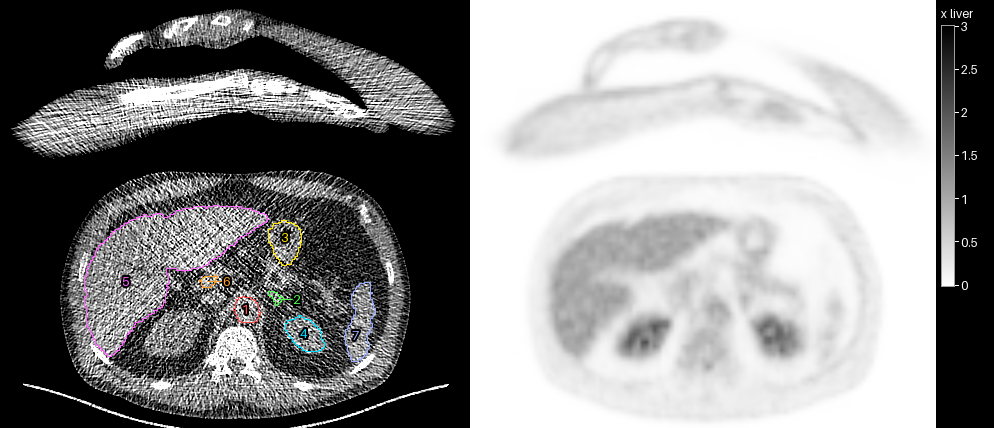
PET/CT with FDG, axial view; left: CT; right: PET, darker meaning more uptake.
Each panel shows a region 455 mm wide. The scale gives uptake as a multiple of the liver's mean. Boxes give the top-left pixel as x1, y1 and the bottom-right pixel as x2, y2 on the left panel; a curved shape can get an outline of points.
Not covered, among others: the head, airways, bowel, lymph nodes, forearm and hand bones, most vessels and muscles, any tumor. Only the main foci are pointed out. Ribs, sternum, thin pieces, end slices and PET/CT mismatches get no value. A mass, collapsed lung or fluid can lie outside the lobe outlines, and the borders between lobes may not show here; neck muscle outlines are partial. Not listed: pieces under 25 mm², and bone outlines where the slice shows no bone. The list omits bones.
Abdominal level.
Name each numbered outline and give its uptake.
1: aorta, mean uptake 0.9 times the liver's
2: left adrenal gland
3: stomach, mean uptake 0.5 times the liver's
4: left kidney, mean uptake 1.6 times the liver's
5: liver, mean uptake on this slice 0.9 times the whole liver's mean
6: portal and splenic vein
7: spleen
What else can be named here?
Right kidney: x1=146 y1=312 x2=201 y2=356; mean uptake 1.5 times the liver's
Inferior vena cava: x1=201 y1=292 x2=223 y2=305; mean uptake 0.6 times the liver's
Left deep back muscles: x1=241 y1=377 x2=299 y2=405; mean uptake 0.2 times the liver's
Right deep back muscles: x1=171 y1=377 x2=231 y2=405; mean uptake 0.2 times the liver's